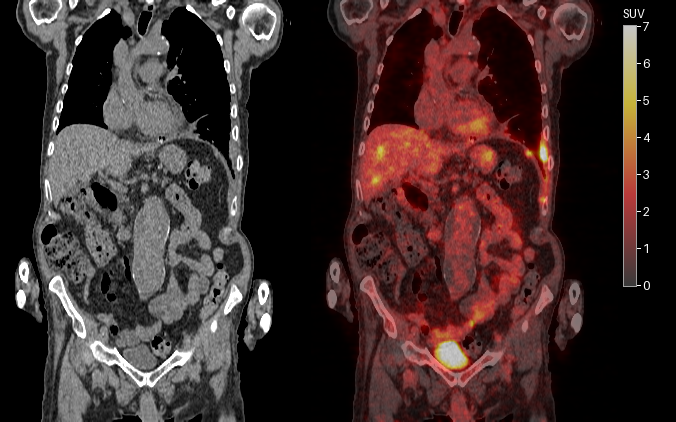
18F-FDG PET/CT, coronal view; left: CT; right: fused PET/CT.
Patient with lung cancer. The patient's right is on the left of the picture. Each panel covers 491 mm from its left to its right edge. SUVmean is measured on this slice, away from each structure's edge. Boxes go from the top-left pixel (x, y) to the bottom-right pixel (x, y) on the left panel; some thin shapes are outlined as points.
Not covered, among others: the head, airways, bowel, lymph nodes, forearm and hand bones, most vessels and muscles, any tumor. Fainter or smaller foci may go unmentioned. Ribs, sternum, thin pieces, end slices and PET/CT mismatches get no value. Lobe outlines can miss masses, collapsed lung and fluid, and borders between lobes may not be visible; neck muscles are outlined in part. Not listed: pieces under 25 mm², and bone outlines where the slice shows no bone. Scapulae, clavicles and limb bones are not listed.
The plane lies in the middle of the trunk.
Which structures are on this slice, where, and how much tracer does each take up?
Gallbladder at (63, 184) to (83, 196). Liver, (49, 124) to (156, 203), mean SUV 2.6 outside the foci. The lower lobe of the left lung is at (194, 114) to (229, 147), mean SUV 0.7. Lower lobe of the right lung, (57, 113) to (105, 130), mean SUV 0.5. The middle lobe of the right lung is at (61, 88) to (108, 117), mean SUV 0.5. Upper lobe of the left lung, (161, 8) to (229, 123), mean SUV 0.5. Upper lobe of the right lung, (68, 11) to (130, 91), mean SUV 0.6. Pancreas, (110, 206) to (125, 226) and (112, 188) to (125, 202) and (159, 176) to (169, 185), mean SUV 1.3. Stomach with its contents (157, 144) to (186, 173): mean SUV 2.8; in or next to it: SUV up to 4.5 here. Heart muscle, outline (159, 101) (166, 103) (175, 113) (175, 125) (168, 134) (153, 136) (152, 134) (146, 134) (138, 127) (136, 116) (146, 128) (163, 128) (167, 123) (167, 116) (157, 104), mean SUV 3.0. Left atrium: (139, 99) to (156, 115). Right atrium (100, 88) to (132, 130): mean SUV 1.6. The left ventricle is at (135, 103) to (166, 128), mean SUV 2.1. Aorta, (132, 197) to (169, 290) and outline (148, 36) (163, 38) (168, 45) (168, 50) (164, 53) (142, 53) (134, 60) (130, 68) (130, 78) (134, 87) (142, 94) (142, 98) (135, 106) (127, 106) (118, 91) (118, 73) (131, 51), mean SUV 1.5. Left iliac or femoral artery at (194, 360) to (200, 372) and (184, 334) to (189, 340). Right iliac or femoral artery: (92, 369) to (97, 382) and (99, 326) to (106, 335). The left iliac or femoral vein is at (182, 338) to (189, 352) and (188, 364) to (194, 372). Right iliac or femoral vein: (101, 332) to (108, 344). Portal or splenic vein at (107, 180) to (126, 192) and (152, 176) to (156, 181) and (98, 171) to (101, 175). Pulmonary artery, (136, 62) to (161, 82), mean SUV 1.7. Right gluteus minimus: (56, 300) to (64, 331). Left iliopsoas muscle (194, 304) to (224, 368): mean SUV 0.7. Right iliopsoas muscle, (74, 306) to (99, 340) and (73, 362) to (86, 374), mean SUV 1.2. Left pelvic bone, outline (175, 351) (189, 353) (184, 363) (182, 365) (173, 365) (151, 387) (147, 385) (147, 373) (152, 369) (158, 368) and (225, 285) to (240, 312) and (211, 321) to (215, 331), mean SUV 1.5. Right pelvic bone outline (94, 341) (99, 341) (107, 349) (116, 349) (121, 357) (133, 368) (144, 373) (144, 383) (138, 385) (116, 363) (108, 365) (104, 361) (99, 361) (92, 352) (91, 345) and outline (54, 276) (61, 278) (62, 288) (83, 323) (84, 337) (79, 337) (73, 329) (72, 319) (63, 307) (59, 296) (49, 290) (49, 281): mean SUV 1.5. Vertebra: (145, 0) to (152, 3). The right ribs are at (98, 9) to (109, 20) and (75, 36) to (81, 44) and (67, 64) to (71, 74) and (62, 84) to (67, 93) and (56, 101) to (62, 112) and (53, 116) to (57, 130) and (48, 143) to (52, 155) and (45, 180) to (50, 200). Left ribs: (186, 4) to (200, 18) and (217, 36) to (222, 44) and (223, 62) to (228, 72) and (229, 84) to (234, 93) and (231, 105) to (236, 117) and (233, 126) to (236, 140) and (237, 156) to (241, 170) and (231, 197) to (236, 213).
Focal uptake in the lower chest or upper abdomen, left of the midline, next to a left rib, at (227, 141) to (236, 162): peak above the display maximum of SUV 7. A focus of increased uptake lies in the liver, at (66, 146) to (72, 158); SUV up to 5.6 here. There is a focus of increased uptake in the liver (SUV up to 5.3 here), at (61, 176) to (67, 183). A focus of increased uptake lies in the lower chest or upper abdomen, left of the midline, at (215, 150) to (221, 155); SUV up to 5.0 here.
There is increased uptake at (125, 339) to (155, 368) and (159, 321) to (162, 325) (brightest of these: peak above the display maximum of SUV 7).